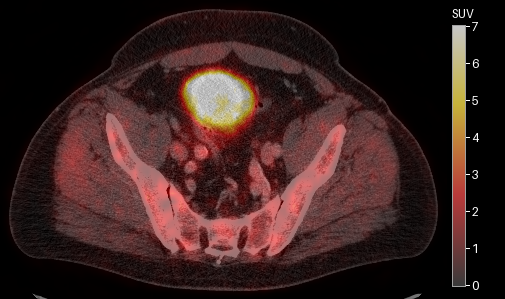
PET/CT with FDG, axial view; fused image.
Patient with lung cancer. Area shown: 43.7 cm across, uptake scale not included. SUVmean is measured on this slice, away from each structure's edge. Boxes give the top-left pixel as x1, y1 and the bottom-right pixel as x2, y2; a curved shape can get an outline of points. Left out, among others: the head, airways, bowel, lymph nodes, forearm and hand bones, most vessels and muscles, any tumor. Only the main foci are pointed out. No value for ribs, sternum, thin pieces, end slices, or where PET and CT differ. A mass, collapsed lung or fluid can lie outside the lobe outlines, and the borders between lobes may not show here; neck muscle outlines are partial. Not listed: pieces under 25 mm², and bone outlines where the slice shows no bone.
Pelvic level.
Anatomy and uptake:
Bladder: x1=192 y1=74 x2=241 y2=121; peak above the display maximum of SUV 7
Left iliac artery: x1=272 y1=144 x2=281 y2=157
Right iliac artery: x1=194 y1=146 x2=207 y2=159 and x1=169 y1=115 x2=179 y2=132
Left iliac vein: x1=262 y1=143 x2=273 y2=163
Right iliac vein: x1=169 y1=141 x2=187 y2=160; mean SUV 1.8
Right paraspinal muscles: x1=191 y1=250 x2=208 y2=259
Left gluteus maximus: outline 368,212 385,212 388,222 350,242 312,252 304,259 286,260 289,252 312,235; mean SUV 0.6
Right gluteus maximus: outline 58,198 64,198 92,217 144,238 156,247 158,257 145,259 133,252 71,236 58,226 55,217; mean SUV 0.7
Left gluteus medius: x1=308 y1=129 x2=395 y2=226; mean SUV 0.9
Right gluteus medius: x1=57 y1=120 x2=145 y2=223; mean SUV 1.1
Left gluteus minimus: outline 357,123 364,124 368,131 347,172 327,189 320,189 342,157 346,133; mean SUV 0.8
Right gluteus minimus: outline 91,112 101,118 108,148 127,173 131,185 109,171 92,148 86,128 86,116; mean SUV 0.8
Left iliopsoas muscle: x1=282 y1=98 x2=344 y2=171; mean SUV 0.8
Right iliopsoas muscle: x1=105 y1=93 x2=170 y2=165; mean SUV 0.7
Left iliac bone: outline 336,125 345,126 345,136 335,170 312,195 291,240 278,253 267,253 272,243 276,215 283,204 281,195 293,178 310,164; mean SUV 1.8
Right iliac bone: outline 107,112 116,117 137,156 165,180 176,229 174,243 177,248 174,253 164,247 155,234 134,178 114,159 107,138; mean SUV 1.7
Sacrum: x1=169 y1=188 x2=278 y2=263; mean SUV 1.8